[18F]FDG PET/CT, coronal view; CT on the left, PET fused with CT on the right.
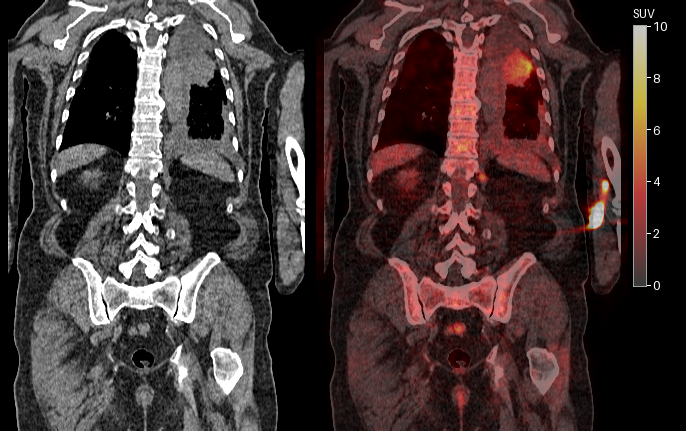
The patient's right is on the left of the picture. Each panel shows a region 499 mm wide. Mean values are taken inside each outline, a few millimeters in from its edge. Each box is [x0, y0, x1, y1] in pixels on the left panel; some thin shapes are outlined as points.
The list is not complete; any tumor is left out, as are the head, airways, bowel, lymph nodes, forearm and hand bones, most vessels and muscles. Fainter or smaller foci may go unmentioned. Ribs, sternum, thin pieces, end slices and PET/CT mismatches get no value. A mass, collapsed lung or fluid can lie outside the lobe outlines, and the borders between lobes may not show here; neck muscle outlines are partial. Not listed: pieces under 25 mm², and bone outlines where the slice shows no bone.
The plane lies in the back part of the trunk.
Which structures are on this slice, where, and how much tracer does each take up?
Right kidney at [80, 169, 101, 183]. The liver is at [57, 144, 106, 173], SUVmean about 2.5. Left lower lobe [186, 77, 226, 140]: SUVmean about 1.2. The right lower lobe is at [60, 58, 135, 155], SUVmean about 0.7. Left upper lobe: [213, 69, 219, 78]. The right upper lobe is at [83, 30, 135, 80], SUVmean about 1.1. Spleen [180, 150, 234, 181]: SUVmean about 2.2. Aorta [163, 60, 182, 123]: SUVmean about 1.5. Left deep back muscles [153, 0, 171, 18]: SUVmean about 1.2. The right deep back muscles are at [103, 230, 128, 265] and [124, 0, 146, 21], SUVmean about 1.0. Left gluteus maximus at [214, 418, 226, 430]. The right gluteus maximus is at [32, 311, 111, 430], SUVmean about 0.7. Left gluteus medius, [202, 264, 248, 348], SUVmean about 0.9. Right gluteus medius [49, 264, 86, 321]: SUVmean about 0.8. Left ilium, outline 209,251 215,253 219,259 199,283 194,300 193,318 191,321 174,318 182,289 182,275 192,270, SUVmean about 2.6. Left hip bone at outline 180,345 178,361 184,365 187,371 185,378 182,380 181,387 179,387 178,383 178,367 171,361 174,350. Right ilium outline 74,257 88,260 100,277 100,297 109,320 106,323 94,323 92,321 86,279 82,270 74,265 72,261: SUVmean about 2.5. Sacrum [102, 275, 179, 319]: SUVmean about 2.4. Left femur, [211, 347, 242, 394], SUVmean about 0.9. Left humerus, [285, 135, 304, 207], SUVmean about 1.0. Left scapula, outline 186,0 220,0 215,5 219,11 228,17 232,31 236,34 242,34 242,40 237,44 233,42 229,22 208,3 197,1 194,5, SUVmean about 1.6. The right scapula is at outline 69,2 82,2 87,6 105,6 106,8 105,10 91,10 71,25 67,30 67,38 62,50 58,50 54,46 55,39 65,37 67,26 72,24 83,12 80,6 71,5, SUVmean about 1.4. The vertebrae (parts of 16 levels) are at [147, 0, 151, 6] and [145, 11, 156, 21] and [154, 19, 168, 29] and [128, 21, 148, 33] and [140, 32, 150, 51] and [153, 36, 162, 51] and [140, 52, 160, 68] and [136, 69, 159, 85] and [135, 86, 163, 102] and [133, 103, 164, 117] and [131, 120, 161, 136] and [129, 139, 160, 156] and [127, 159, 161, 179] and [127, 182, 134, 194] and [152, 184, 159, 196] and [115, 201, 134, 213] and [129, 202, 164, 231] and [122, 225, 128, 233] and [153, 225, 157, 233] and [166, 230, 173, 237] and outline 140,232 143,239 146,242 150,242 154,247 153,252 150,254 147,254 143,245 140,243 136,244 134,248 129,248 129,245 135,241 and [155, 245, 158, 252] and [122, 251, 154, 271] and [145, 260, 161, 276] and [119, 264, 121, 271] and [124, 270, 130, 276], SUVmean about 3.3. Right ribs: outline 119,19 123,21 122,25 103,29 83,46 86,37 91,32 97,28 103,28 110,22 118,21 and [128, 32, 133, 40] and [138, 47, 140, 57] and [78, 52, 87, 63] and [73, 71, 81, 80] and [66, 88, 73, 100] and [62, 111, 67, 121] and [57, 135, 61, 149] and [126, 165, 128, 171] and [51, 169, 55, 181] and [62, 199, 65, 207]. Left ribs at [171, 15, 182, 25] and [204, 24, 215, 38] and [163, 34, 167, 42] and [215, 49, 222, 59] and [221, 67, 227, 80] and [227, 88, 232, 100] and [229, 112, 234, 125] and [233, 137, 237, 149] and [238, 171, 242, 179] and [228, 202, 231, 211].
There is a focus of increased uptake at the level of the abdomen, 22 cm left of the midline (peak over SUV 10, where the scale ends), at [268, 199, 288, 229]. There is a focus of increased uptake in the left arm or shoulder (peak over SUV 10, where the scale ends), at [285, 180, 292, 196]. There is a focus of increased uptake in the chest, left of the midline, next to the left lower lobe (peak SUV 7.0 in this picture), at [187, 51, 218, 81]. A focus of increased uptake lies in the chest, left of the midline, next to the left lower lobe, at [203, 81, 207, 83]; peak SUV 3.3 in this picture.
There is also increased uptake at [135, 326, 144, 331] (peak SUV 4.9 in this picture), outside the named organs. Uptake is also increased at [163, 174, 168, 179] (peak SUV 5.6 in this picture).